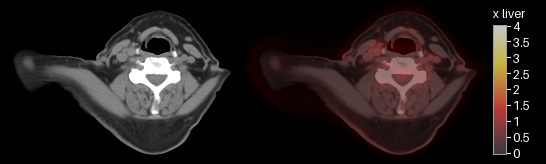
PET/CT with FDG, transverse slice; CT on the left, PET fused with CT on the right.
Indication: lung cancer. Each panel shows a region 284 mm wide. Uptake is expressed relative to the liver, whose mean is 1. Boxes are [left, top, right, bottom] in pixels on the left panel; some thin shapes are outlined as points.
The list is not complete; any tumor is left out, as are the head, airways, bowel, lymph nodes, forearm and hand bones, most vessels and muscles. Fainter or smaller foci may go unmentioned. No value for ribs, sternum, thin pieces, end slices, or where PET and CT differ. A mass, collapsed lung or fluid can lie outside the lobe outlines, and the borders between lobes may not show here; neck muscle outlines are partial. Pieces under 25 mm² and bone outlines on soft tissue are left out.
Level of the middle cervical spine.
Left deep back muscles (part) at [164, 98, 170, 105]. The right deep back muscles (part) are at [130, 99, 141, 108]. Cervical vertebrae (parts of three levels): [148, 58, 164, 62] and outline 147,60 155,68 161,67 166,60 171,71 179,72 176,82 169,82 161,88 158,93 159,101 155,100 154,92 149,86 130,79 130,73 135,67 139,71 144,69 137,62 144,63 and [151, 108, 156, 113].